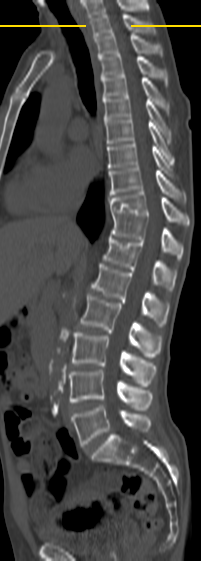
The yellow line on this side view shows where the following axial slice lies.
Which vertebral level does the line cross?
The line crosses the T2 vertebral body.
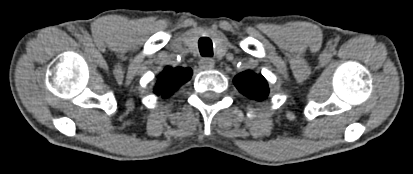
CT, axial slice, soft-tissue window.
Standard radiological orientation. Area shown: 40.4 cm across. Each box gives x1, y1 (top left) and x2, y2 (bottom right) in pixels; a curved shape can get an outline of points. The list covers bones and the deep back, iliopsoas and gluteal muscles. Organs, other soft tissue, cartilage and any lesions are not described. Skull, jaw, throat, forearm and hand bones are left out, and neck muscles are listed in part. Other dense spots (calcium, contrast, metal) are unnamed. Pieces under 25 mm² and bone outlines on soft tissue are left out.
Structures:
- T2 vertebra: x1=195 y1=70 x2=226 y2=92 and outline 190,96 197,97 209,106 227,99 231,99 231,104 221,107 212,114 208,126 209,132 206,133 203,113 195,105 190,104
- Left 1st rib: x1=261 y1=70 x2=275 y2=82
- Left 2nd rib: x1=272 y1=96 x2=285 y2=107
- Right 1st rib: x1=141 y1=73 x2=152 y2=85
- Right 2nd rib: x1=143 y1=96 x2=157 y2=107
- Left clavicle: x1=240 y1=37 x2=265 y2=58
- Right clavicle: x1=143 y1=31 x2=169 y2=55
- Left humerus: x1=332 y1=61 x2=372 y2=105
- Right humerus: x1=45 y1=51 x2=88 y2=99
- Left scapula: x1=305 y1=92 x2=352 y2=119 and x1=344 y1=123 x2=364 y2=141
- Right scapula: x1=69 y1=87 x2=115 y2=113 and x1=54 y1=117 x2=75 y2=135
- Left deep back muscles: x1=213 y1=111 x2=240 y2=133
- Right deep back muscles: x1=170 y1=108 x2=200 y2=132